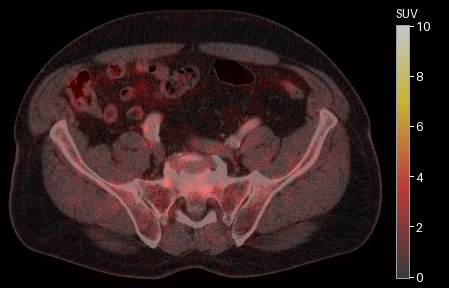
FDG PET/CT, axial slice; fused image.
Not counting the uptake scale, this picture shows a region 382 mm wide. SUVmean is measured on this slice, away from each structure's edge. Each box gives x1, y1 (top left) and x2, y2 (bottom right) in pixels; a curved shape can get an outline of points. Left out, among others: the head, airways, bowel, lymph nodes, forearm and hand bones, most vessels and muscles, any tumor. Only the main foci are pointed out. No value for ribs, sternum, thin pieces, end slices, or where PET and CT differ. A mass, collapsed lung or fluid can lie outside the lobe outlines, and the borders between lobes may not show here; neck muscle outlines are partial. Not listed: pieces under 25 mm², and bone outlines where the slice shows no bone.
The slice passes through the pelvis.
[{"structure": "left iliac artery", "location": "x1=238 y1=118 x2=260 y2=135"}, {"structure": "right iliac artery", "location": "x1=143 y1=113 x2=160 y2=143", "uptake": "SUVmean about 1.6"}, {"structure": "left iliac vein", "location": "x1=195 y1=139 x2=234 y2=158", "uptake": "SUVmean about 1.6"}, {"structure": "right iliac vein", "location": "x1=153 y1=146 x2=165 y2=160"}, {"structure": "left deep back muscles", "location": "x1=201 y1=224 x2=228 y2=251", "uptake": "SUVmean about 1.1"}, {"structure": "right deep back muscles", "location": "x1=164 y1=223 x2=191 y2=251", "uptake": "SUVmean about 0.7"}, {"structure": "left gluteus maximus", "location": "x1=259 y1=223 x2=315 y2=249", "uptake": "SUVmean about 0.5"}, {"structure": "right gluteus maximus", "location": "x1=84 y1=229 x2=135 y2=252", "uptake": "SUVmean about 0.7"}, {"structure": "left gluteus medius", "location": "x1=263 y1=135 x2=348 y2=228", "uptake": "SUVmean about 0.8"}, {"structure": "right gluteus medius", "location": "x1=41 y1=153 x2=128 y2=231", "uptake": "SUVmean about 0.9"}, {"structure": "right gluteus minimus", "location": "x1=56 y1=147 x2=77 y2=172"}, {"structure": "left iliopsoas", "location": "x1=241 y1=112 x2=319 y2=175", "uptake": "SUVmean about 1.0"}, {"structure": "right iliopsoas", "location": "x1=72 y1=130 x2=148 y2=182", "uptake": "SUVmean about 0.9"}, {"structure": "left ilium", "location": "outline 321,109 331,112 337,120 326,133 319,154 305,171 271,196 251,234 236,245 232,235 233,223 252,192 255,172 267,178 279,178 299,163 318,131", "uptake": "SUVmean about 1.5"}, {"structure": "right ilium", "location": "outline 62,118 65,118 81,158 93,170 115,184 135,179 137,194 158,221 160,239 155,246 147,245 139,237 132,218 119,199 75,168 50,137 50,130", "uptake": "SUVmean about 1.6"}, {"structure": "sacrum", "location": "x1=135 y1=166 x2=254 y2=225 and x1=176 y1=210 x2=215 y2=228", "uptake": "SUVmean about 1.9"}]